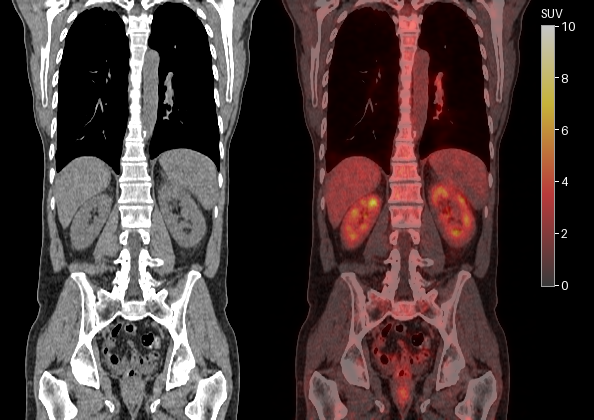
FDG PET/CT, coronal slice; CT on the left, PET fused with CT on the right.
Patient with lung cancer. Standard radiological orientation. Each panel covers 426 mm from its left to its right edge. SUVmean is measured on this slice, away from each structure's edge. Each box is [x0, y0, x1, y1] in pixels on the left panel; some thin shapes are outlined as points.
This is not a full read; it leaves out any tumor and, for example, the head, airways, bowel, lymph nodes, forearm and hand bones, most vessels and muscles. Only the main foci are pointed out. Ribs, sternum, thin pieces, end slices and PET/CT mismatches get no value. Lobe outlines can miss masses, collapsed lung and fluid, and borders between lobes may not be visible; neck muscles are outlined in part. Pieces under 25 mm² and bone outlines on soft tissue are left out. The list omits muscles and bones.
The plane lies in the middle of the trunk.
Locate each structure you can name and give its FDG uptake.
Outlined structures:
Left kidney: [158, 184, 205, 246]; SUVmean 3.2, above the liver
Right kidney: [70, 193, 110, 248]; SUVmean 3.8, above the liver
Liver: [55, 156, 109, 228]; SUVmean 2.5
Left lower lobe: [149, 64, 218, 168]; SUVmean 0.5, well below the liver
Right lower lobe: [56, 54, 128, 171]; SUVmean 0.5, well below the liver
Left upper lobe: [149, 4, 213, 83]; SUVmean 0.5, well below the liver
Right upper lobe: [62, 7, 128, 59]; SUVmean 0.5, well below the liver
Spleen: [159, 148, 216, 209]; SUVmean 2.0, below the liver
Aorta: [142, 51, 159, 136]; SUVmean 1.9, below the liver
Pulmonary artery: [167, 81, 171, 89]
On PET there is increased uptake at [163, 186, 177, 201], [180, 229, 191, 235] and [193, 214, 198, 226], in or next to the left kidney (brightest of these: peak SUV 5.9 in this picture). Increased uptake in or close to the right kidney lies at [76, 225, 86, 239], [79, 208, 87, 220] and [90, 197, 107, 209]; highest among them: peak SUV 7.7 in this picture.
A focus of increased uptake lies in the spine, at [125, 193, 128, 198]; peak SUV 4.3 in this picture. A focus of increased uptake lies in the spine, at [128, 171, 130, 173]; peak SUV 4.2 in this picture. There is a focus of increased uptake in the spine (peak SUV 4.1 in this picture), at [132, 167, 133, 170].
Further areas of uptake in the abdomen or pelvis: [130, 390, 134, 396]; peak SUV 4.3 in this picture.